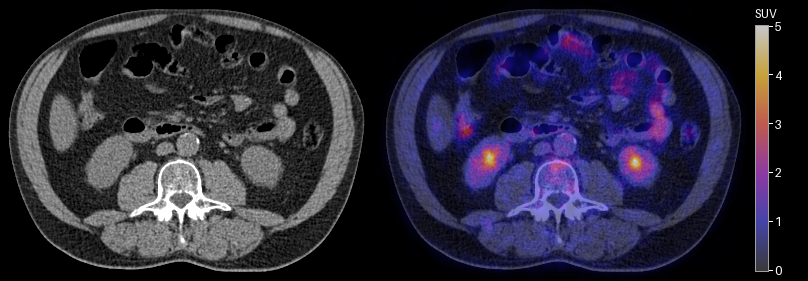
18F-FDG PET/CT, axial slice; left: CT; right: fused PET/CT.
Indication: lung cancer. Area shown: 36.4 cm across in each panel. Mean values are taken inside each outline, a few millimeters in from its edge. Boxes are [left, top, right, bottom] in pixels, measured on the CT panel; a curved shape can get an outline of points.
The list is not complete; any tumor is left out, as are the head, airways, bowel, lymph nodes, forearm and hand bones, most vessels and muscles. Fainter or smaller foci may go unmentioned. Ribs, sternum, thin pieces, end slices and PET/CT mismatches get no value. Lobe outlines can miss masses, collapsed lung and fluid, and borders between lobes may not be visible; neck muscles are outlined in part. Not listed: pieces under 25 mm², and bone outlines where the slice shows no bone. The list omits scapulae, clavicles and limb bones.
The slice passes through the abdomen.
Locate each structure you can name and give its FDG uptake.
Structures:
- Left kidney: [243, 146, 284, 182]; SUVmean 2.4
- Right kidney: [85, 134, 130, 187]; SUVmean 2.2
- Liver: [47, 100, 76, 149]
- Aorta: [176, 134, 200, 153]; SUVmean 1.3
- Inferior vena cava: [156, 142, 171, 153]
- Left deep back muscles: [189, 213, 259, 257]; SUVmean 0.5
- Right deep back muscles: [106, 217, 175, 257]; SUVmean 0.6
- Left psoas: [201, 163, 246, 203]; SUVmean 0.6
- Right psoas: [118, 163, 155, 207]; SUVmean 0.7
- Vertebrae (parts of two levels): outline 176,160 191,163 197,169 203,196 225,203 229,210 210,208 203,212 201,219 192,208 186,208 182,222 179,222 174,208 162,219 158,219 152,210 132,214 158,197 159,172 167,163 and [189, 209, 195, 217] and [166, 212, 171, 219]; SUVmean 1.3
On PET there is increased uptake at [255, 158, 261, 166], in or next to the left kidney (peak above SUV 5, the top of the scale). Increased uptake in or close to the right kidney lies at [110, 153, 115, 162]; peak above SUV 5, the top of the scale.